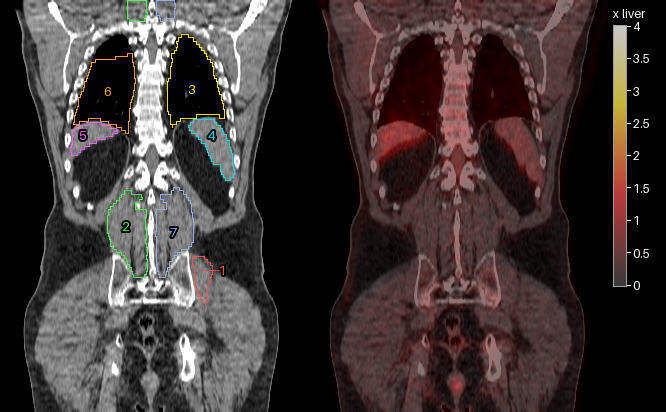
[18F]FDG PET/CT, coronal slice; CT on the left, PET fused with CT on the right.
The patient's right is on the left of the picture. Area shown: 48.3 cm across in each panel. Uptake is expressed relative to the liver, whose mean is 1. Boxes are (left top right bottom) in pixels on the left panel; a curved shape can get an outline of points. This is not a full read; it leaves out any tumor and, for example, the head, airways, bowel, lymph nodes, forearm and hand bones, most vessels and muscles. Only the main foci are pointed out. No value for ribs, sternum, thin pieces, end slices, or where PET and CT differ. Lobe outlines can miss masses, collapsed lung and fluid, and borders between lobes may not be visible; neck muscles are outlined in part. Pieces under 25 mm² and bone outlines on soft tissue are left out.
The plane lies in the back part of the trunk.
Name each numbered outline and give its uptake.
1: left gluteus medius, about 0.2 x liver
2: right paraspinal muscles, about 0.3 x liver
3: lower lobe of the left lung, about 0.3 x liver
4: spleen, about 0.6 x liver
5: liver, here 1.0 times the whole liver's mean
6: lower lobe of the right lung, about 0.4 x liver
7: left paraspinal muscles, about 0.3 x liver
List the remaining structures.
Upper lobe of the right lung: (93 34 128 61); about 0.2 x liver
Left gluteus maximus: (207 278 262 411); about 0.2 x liver
Right gluteus maximus: (41 272 98 411); about 0.2 x liver
Right gluteus medius: (95 259 109 289)
Left iliac bone: (169 250 194 305); about 0.4 x liver
Left pelvic bone: (179 334 194 380); about 0.3 x liver
Right iliac bone: (108 253 128 305); about 0.4 x liver
Right ischium: (111 362 118 374)
Right pelvic bone: (116 337 118 345)
Sacrum: (121 278 177 305); about 0.3 x liver
Left scapula: outline 252,0 266,0 266,2 262,11 257,12 251,24 237,37 235,49 239,56 240,74 237,93 233,93 232,84 236,83 238,77 238,62 235,58 232,37 229,33 225,33 224,30 221,33 220,30 210,30 210,28 211,25 213,28 217,28 218,25 219,28 227,28 228,31 237,31 249,11; about 0.3 x liver
Right scapula: outline 48,3 55,3 63,24 69,31 74,31 75,34 76,31 89,31 93,25 91,33 85,33 84,36 76,36 75,40 72,41 65,69 66,83 68,84 66,93 64,90 64,62 69,49 70,37 68,33 64,33 62,25 55,21 51,15; about 0.4 x liver
Vertebrae (parts of 17 levels): (148 0 154 8) and (146 12 157 24) and (153 19 173 33) and (129 22 150 33) and (156 31 163 43) and (139 34 147 43) and (142 50 148 65) and (155 50 162 65) and (140 66 161 80) and (138 81 160 93) and (135 94 160 108) and (136 109 161 124) and (137 125 164 139) and (139 140 166 155) and (136 162 149 189) and (154 162 166 186) and (135 178 140 189) and (162 178 166 189) and (148 187 154 202) and (148 209 153 227) and (148 228 153 246) and (149 247 153 264) and (149 265 155 274); about 0.7 x liver
Right ribs: outline 123,22 126,22 128,25 128,30 113,30 112,33 103,33 102,36 97,36 96,40 93,40 96,31 102,31 103,28 115,28 116,25 122,25 and (129 37 136 43) and (84 47 93 58) and (135 50 142 55) and (137 62 141 71) and (78 66 85 74) and (74 78 82 90) and (69 94 76 105) and (67 109 72 121) and (65 134 69 146) and (133 147 137 152) and (65 162 69 171) and (125 169 132 177) and (73 187 77 199) and (88 203 92 208)
Left ribs: outline 177,22 183,22 184,25 194,25 195,28 202,28 203,31 206,31 207,36 203,36 202,33 196,33 195,30 183,30 182,27 176,27 and (166 34 174 43) and (208 44 217 55) and (163 50 168 55) and (215 62 222 71) and (162 62 165 71) and (219 78 227 86) and (223 94 230 102) and (227 109 232 121) and (230 128 235 143) and (167 144 172 152) and (234 156 239 168) and (170 172 178 177) and (230 187 233 199)